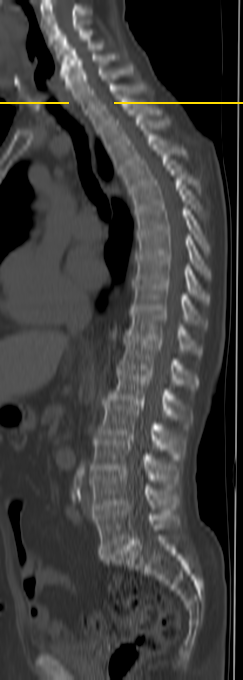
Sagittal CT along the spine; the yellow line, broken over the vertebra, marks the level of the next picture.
The line runs through the body of T1.
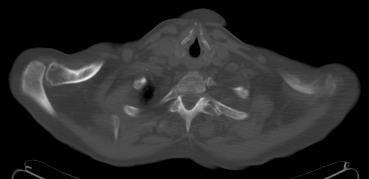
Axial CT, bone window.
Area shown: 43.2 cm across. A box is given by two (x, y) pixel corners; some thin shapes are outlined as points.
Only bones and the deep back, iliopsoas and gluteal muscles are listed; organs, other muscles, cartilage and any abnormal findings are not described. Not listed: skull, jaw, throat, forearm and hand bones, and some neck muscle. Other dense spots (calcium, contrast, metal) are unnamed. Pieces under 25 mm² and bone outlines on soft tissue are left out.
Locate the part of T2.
At (168, 96)-(218, 116) and (186, 118)-(190, 129).
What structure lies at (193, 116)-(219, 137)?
Left paraspinal muscles.
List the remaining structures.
Right scapula: (23, 63)-(53, 113)
Right paraspinal muscles: (156, 114)-(183, 137)
Left clavicle: (289, 79)-(314, 92)
Right clavicle: (45, 63)-(100, 83)
T1: (176, 74)-(205, 92)
Right rib 2: (125, 106)-(139, 116) and (164, 88)-(174, 100)
Right rib 1: (134, 78)-(146, 89)
Left rib 1: (233, 86)-(248, 97)
Left rib 2: outline (210, 97) (224, 106) (246, 115) (239, 119) (225, 115) (211, 103)